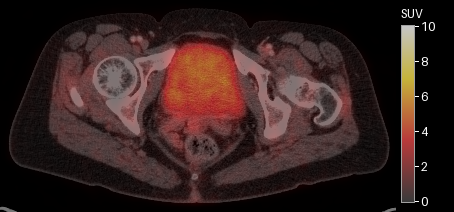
PET/CT with FDG, axial view; fused image.
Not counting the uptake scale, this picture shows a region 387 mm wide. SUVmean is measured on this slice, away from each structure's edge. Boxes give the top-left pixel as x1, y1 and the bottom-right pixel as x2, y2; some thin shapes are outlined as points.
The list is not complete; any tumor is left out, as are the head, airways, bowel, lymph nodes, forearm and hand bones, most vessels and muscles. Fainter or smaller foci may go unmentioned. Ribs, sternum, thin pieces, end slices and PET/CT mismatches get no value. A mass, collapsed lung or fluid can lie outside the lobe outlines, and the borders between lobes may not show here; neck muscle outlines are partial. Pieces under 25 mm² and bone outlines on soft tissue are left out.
The slice passes through the pelvis.
Outlined structures:
Urinary bladder: x1=163 y1=44 x2=242 y2=116; peak SUV 5.5 in this picture
Right femoral artery: x1=130 y1=36 x2=141 y2=41
Left femoral vein: x1=258 y1=47 x2=264 y2=53
Right femoral vein: x1=141 y1=39 x2=147 y2=47
Left gluteus maximus: outline 345,120 351,122 355,136 351,144 337,152 235,183 218,181 222,170 241,160 268,148 331,133; SUVmean 0.6
Right gluteus maximus: outline 55,107 60,107 87,127 134,148 169,171 174,176 174,183 171,186 148,183 114,164 61,143 50,126 50,114; SUVmean 0.7
Right gluteus medius: x1=58 y1=70 x2=72 y2=107
Left iliopsoas: x1=276 y1=48 x2=311 y2=73; SUVmean 0.9
Right iliopsoas: x1=102 y1=34 x2=131 y2=52; SUVmean 0.7
Left acetabulum, superior pubic ramus and ischium: outline 233,48 267,71 266,95 272,100 278,97 289,105 288,123 281,135 274,138 264,135 265,114 259,99 258,80 252,72 239,72 233,59; SUVmean 1.1
Right acetabulum, superior pubic ramus and ischium: outline 170,48 177,48 171,63 163,69 156,69 147,79 137,108 138,133 132,132 108,107 107,100 125,94 131,96 138,90 141,84 135,64 138,57; SUVmean 1.1
Left femur: x1=279 y1=74 x2=341 y2=125; SUVmean 0.6
Right femur: x1=91 y1=56 x2=136 y2=98 and x1=71 y1=87 x2=82 y2=106; SUVmean 0.4